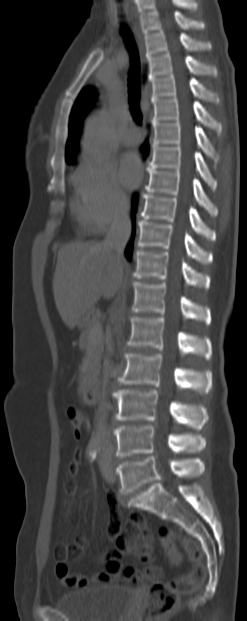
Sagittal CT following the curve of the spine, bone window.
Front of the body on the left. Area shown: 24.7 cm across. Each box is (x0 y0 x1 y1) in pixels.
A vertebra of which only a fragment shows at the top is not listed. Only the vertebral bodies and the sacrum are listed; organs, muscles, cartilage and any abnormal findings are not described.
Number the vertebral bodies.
[{"structure": "C7", "location": "(139 0 153 8) (cut by the top edge)"}, {"structure": "T1", "location": "(142 12 160 29)"}, {"structure": "T2", "location": "(145 33 166 53)"}, {"structure": "T3", "location": "(148 55 172 74)"}, {"structure": "T4", "location": "(151 78 175 95)"}, {"structure": "T5", "location": "(153 99 178 119)"}, {"structure": "T6", "location": "(154 123 180 143)"}, {"structure": "T7", "location": "(151 147 180 167)"}, {"structure": "T8", "location": "(148 171 178 194)"}, {"structure": "T9", "location": "(143 198 176 219)"}, {"structure": "T10", "location": "(140 223 170 245)"}, {"structure": "T11", "location": "(137 252 167 276)"}, {"structure": "T12", "location": "(134 282 164 311)"}, {"structure": "L1", "location": "(131 318 163 347)"}, {"structure": "L2", "location": "(122 354 162 383)"}, {"structure": "L3", "location": "(117 390 156 419)"}, {"structure": "L4", "location": "(117 426 152 455)"}, {"structure": "L5", "location": "(119 459 157 491)"}, {"structure": "sacrum and coccyx", "location": "(128 483 223 608)"}]